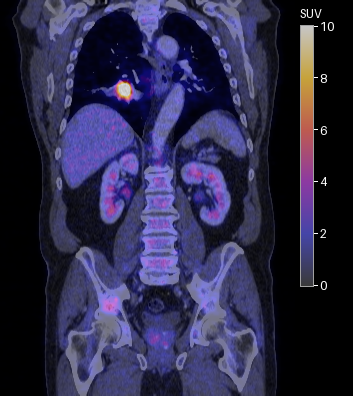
FDG PET/CT, coronal view; PET fused with CT.
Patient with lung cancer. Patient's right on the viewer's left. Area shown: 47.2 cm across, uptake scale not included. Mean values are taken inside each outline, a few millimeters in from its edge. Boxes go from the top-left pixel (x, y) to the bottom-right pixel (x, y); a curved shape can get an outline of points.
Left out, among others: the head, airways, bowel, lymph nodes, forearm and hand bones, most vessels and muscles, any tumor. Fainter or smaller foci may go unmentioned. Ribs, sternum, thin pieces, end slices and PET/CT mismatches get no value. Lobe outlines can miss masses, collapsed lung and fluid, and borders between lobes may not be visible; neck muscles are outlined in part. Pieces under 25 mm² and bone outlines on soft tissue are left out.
The plane lies in the back part of the trunk.
On this slice:
Right adrenal gland: (131, 143) to (136, 149)
Left kidney: (180, 161) to (229, 224); SUVmean 2.7
Right kidney: (98, 154) to (137, 222); SUVmean 2.7
Liver: (61, 105) to (132, 189); SUVmean 2.1
Left lower lobe: outline (192, 68) (201, 69) (213, 77) (226, 79) (231, 104) (237, 117) (227, 110) (209, 110) (200, 115) (173, 144) (178, 118) (184, 110) (186, 92) (194, 92) (195, 90) (202, 92) (205, 87) (192, 72); SUVmean 0.6
Right lower lobe: outline (142, 60) (146, 60) (146, 63) (148, 67) (143, 67) (141, 69) (141, 72) (140, 72) (139, 74) (137, 74) (134, 68) (131, 68) (130, 70) (132, 74) (127, 74) (126, 72) (122, 72) (121, 74) (120, 74) (119, 76) (117, 77) (116, 80) (115, 80) (114, 82) (111, 84) (111, 85) (108, 85) (107, 87) (106, 87) (105, 85) (99, 85) (98, 87) (92, 87) (91, 89) (85, 89) (84, 87) (82, 87) (81, 88) (81, 89) (83, 90) (84, 92) (90, 92) (90, 95) (91, 96) (92, 94) (94, 94) (95, 92) (97, 92) (98, 90) (99, 93) (100, 94) (102, 94) (102, 95) (104, 96) (105, 98) (108, 98) (109, 99) (111, 99) (111, 100) (113, 101) (114, 103) (121, 103) (123, 107) (125, 107) (126, 105) (129, 105) (130, 103) (132, 103) (133, 101) (135, 101) (136, 103) (141, 103) (142, 101) (144, 101) (145, 99) (148, 99) (148, 108) (147, 109) (147, 112) (146, 113) (146, 117) (144, 118) (144, 121) (143, 122) (143, 127) (141, 129) (141, 134) (140, 136) (140, 135) (138, 134) (138, 133) (136, 132) (136, 131) (134, 130) (134, 129) (132, 127) (131, 127) (131, 124) (129, 123) (129, 122) (127, 121) (126, 119) (125, 119) (124, 116) (122, 115) (121, 113) (118, 112) (117, 109) (116, 108) (114, 108) (114, 107) (112, 106) (111, 104) (107, 104) (106, 102) (97, 102) (96, 100) (92, 100) (91, 102) (86, 102) (85, 104) (82, 104) (81, 106) (79, 106) (77, 110) (76, 110) (75, 112) (74, 112) (72, 114) (72, 115) (70, 116) (69, 119) (68, 119) (68, 116) (70, 115) (70, 109) (71, 108) (71, 103) (72, 102) (72, 98) (73, 97) (73, 90) (74, 89) (74, 83) (77, 83) (78, 81) (95, 81) (96, 79) (102, 79) (103, 77) (107, 77) (108, 75) (111, 75) (112, 73) (117, 73) (118, 71) (124, 71) (125, 69) (130, 69) (131, 68) (134, 68) (135, 66) (136, 66) (137, 64) (139, 64) (140, 62) (142, 61) and (133, 81) to (143, 91); SUVmean 0.6
Left upper lobe: (164, 13) to (224, 78); SUVmean 0.5
Right upper lobe: (74, 13) to (143, 82); SUVmean 0.5
Pancreas: (204, 156) to (219, 162)
Spleen: (181, 113) to (245, 157); SUVmean 1.3
Aorta: (152, 83) to (183, 149) and (157, 36) to (177, 59); SUVmean 1.6
Portal and splenic vein: (208, 148) to (212, 153)
Pulmonary artery: (183, 64) to (188, 68)
Left gluteus medius: (229, 255) to (257, 324); SUVmean 1.0
Right gluteus medius: (56, 261) to (83, 337); SUVmean 0.8
Left gluteus minimus: (218, 280) to (238, 326); SUVmean 1.1
Right gluteus minimus: outline (86, 278) (91, 280) (97, 291) (97, 307) (85, 324) (73, 329) (74, 325) (81, 320) (86, 312) (88, 297) (86, 283) (84, 282); SUVmean 1.1
Left iliopsoas: outline (178, 186) (188, 203) (193, 219) (198, 225) (202, 242) (201, 260) (203, 261) (211, 253) (216, 255) (218, 259) (217, 266) (207, 279) (201, 275) (194, 264) (188, 262) (180, 247) (180, 240) (178, 239) (180, 231) (177, 224) (180, 210) (176, 204); SUVmean 1.0
Right iliopsoas: (97, 190) to (142, 286); SUVmean 1.0
Left ilium and acetabulum: outline (227, 242) (235, 242) (242, 252) (238, 252) (235, 255) (219, 282) (217, 301) (219, 309) (224, 312) (224, 316) (222, 320) (208, 322) (205, 325) (204, 333) (208, 340) (207, 344) (190, 346) (190, 332) (198, 307) (198, 302) (192, 297) (195, 276) (196, 274) (205, 282) (213, 279) (220, 267) (220, 250); SUVmean 1.4
Left inferior pubic (ischiopubic) ramus and ischium: (176, 353) to (186, 369); SUVmean 1.2
Right ilium and acetabulum: outline (82, 246) (87, 246) (92, 251) (96, 271) (102, 281) (110, 287) (121, 285) (123, 289) (125, 297) (121, 300) (120, 307) (130, 330) (130, 346) (128, 344) (117, 344) (118, 338) (120, 339) (118, 328) (108, 320) (98, 320) (95, 316) (100, 300) (98, 299) (95, 283) (88, 270) (82, 264) (81, 259) (76, 256) (77, 251); SUVmean 1.4 away from the focus
Right inferior pubic (ischiopubic) ramus and ischium: (136, 353) to (146, 369)
Sacrum: (140, 272) to (177, 284) and (186, 278) to (194, 294); SUVmean 1.6
Left clavicle: (197, 0) to (208, 3)
Right clavicle: (80, 0) to (92, 5)
Left femur: (202, 317) to (257, 391); SUVmean 0.8
Right femur: (65, 319) to (119, 395); SUVmean 0.8
Left humerus: (225, 0) to (240, 10)
Right humerus: (45, 0) to (65, 16); SUVmean 0.3
Left scapula: outline (209, 0) (215, 0) (216, 2) (221, 0) (228, 8) (238, 13) (243, 50) (252, 71) (252, 97) (250, 97) (249, 93) (241, 45) (237, 38) (232, 37) (230, 30) (218, 16) (211, 16) (204, 12) (203, 4); SUVmean 1.1
Right scapula: (49, 0) to (86, 38) and (47, 73) to (53, 100); SUVmean 0.9
Vertebrae (parts of 9 levels): (135, 0) to (165, 14) and (138, 15) to (157, 29) and (143, 28) to (154, 40) and (145, 165) to (168, 174) and (145, 171) to (172, 190) and (142, 195) to (177, 211) and (141, 216) to (177, 234) and (142, 236) to (176, 252) and (141, 255) to (177, 271); SUVmean 2.5
Right ribs: (105, 2) to (132, 10) and (131, 11) to (135, 20) and (84, 23) to (93, 29) and (75, 38) to (81, 46) and (70, 51) to (76, 59) and (67, 64) to (72, 72) and (67, 79) to (72, 89) and (65, 96) to (70, 106) and (60, 118) to (64, 132) and (56, 148) to (60, 159) and (56, 176) to (60, 189)
Left ribs: (166, 0) to (184, 10) and (159, 11) to (165, 16) and (196, 21) to (205, 29) and (213, 36) to (219, 44) and (219, 49) to (226, 57) and (224, 64) to (229, 72) and (229, 79) to (236, 87) and (233, 94) to (240, 104) and (241, 114) to (245, 127) and (247, 139) to (252, 151) and (249, 169) to (252, 179)
On PET there is increased uptake at (195, 171) to (201, 175), (208, 175) to (213, 177) and (214, 214) to (216, 217), in or next to the left kidney (highest among them: peak SUV 5.0 in this picture). Increased uptake in or close to the right kidney lies at (107, 205) to (114, 213), (108, 188) to (112, 189) and (111, 175) to (114, 177); brightest of these: peak SUV 5.0 in this picture.
A focus of increased uptake lies in the chest, right of the midline, next to the right lower lobe, at (112, 79) to (133, 100); peak above SUV 10, the top of the scale. A focus of increased uptake lies in the right hip bone, at (105, 304) to (113, 309); peak SUV 4.6 in this picture. A focus of increased uptake lies in the chest, near the midline, at (145, 79) to (148, 80); peak SUV 3.0 in this picture.